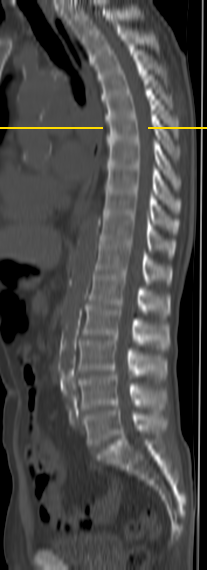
The yellow line on this side view shows where the following axial slice lies.
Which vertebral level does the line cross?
The slice is at T7.
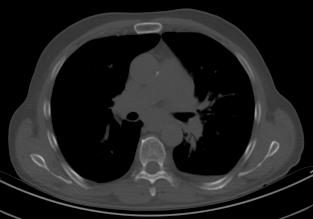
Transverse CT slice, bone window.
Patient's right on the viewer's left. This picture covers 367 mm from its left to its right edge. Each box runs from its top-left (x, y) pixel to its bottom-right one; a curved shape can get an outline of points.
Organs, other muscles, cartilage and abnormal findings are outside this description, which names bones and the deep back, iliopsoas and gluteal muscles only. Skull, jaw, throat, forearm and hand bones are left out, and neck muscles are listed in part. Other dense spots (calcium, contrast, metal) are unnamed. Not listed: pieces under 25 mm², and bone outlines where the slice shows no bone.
On this slice:
- Part of T6: (150, 187) to (154, 195)
- T7: (135, 137) to (177, 185)
- Left rib 4: (237, 53) to (253, 79)
- Left rib 5: (255, 104) to (260, 122)
- Left rib 6: (244, 140) to (255, 161)
- Left rib 7: (200, 176) to (230, 189)
- Right rib 4: (51, 57) to (64, 78)
- Right rib 5: (44, 102) to (49, 117)
- Right rib 6: (48, 132) to (57, 150)
- Right rib 7: (63, 165) to (87, 188)
- Sternum: (134, 22) to (162, 33)
- Left scapula: (239, 141) to (278, 175)
- Right scapula: outline (33, 153) (39, 154) (53, 173) (70, 180) (71, 183) (64, 181) (34, 162) (31, 158) (31, 154)
- Left paraspinal muscles: (156, 181) to (188, 198)
- Right paraspinal muscles: (118, 180) to (148, 198)